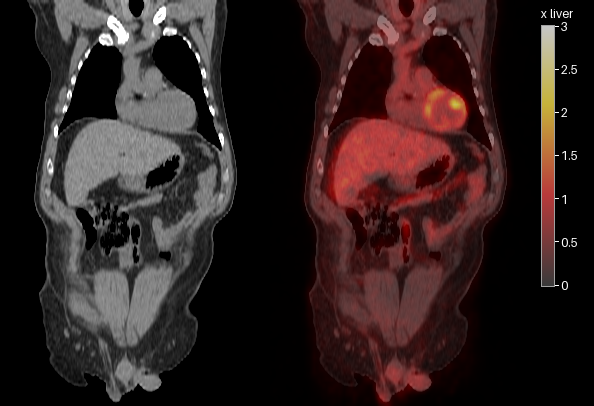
FDG PET/CT, coronal view; CT on the left, PET fused with CT on the right.
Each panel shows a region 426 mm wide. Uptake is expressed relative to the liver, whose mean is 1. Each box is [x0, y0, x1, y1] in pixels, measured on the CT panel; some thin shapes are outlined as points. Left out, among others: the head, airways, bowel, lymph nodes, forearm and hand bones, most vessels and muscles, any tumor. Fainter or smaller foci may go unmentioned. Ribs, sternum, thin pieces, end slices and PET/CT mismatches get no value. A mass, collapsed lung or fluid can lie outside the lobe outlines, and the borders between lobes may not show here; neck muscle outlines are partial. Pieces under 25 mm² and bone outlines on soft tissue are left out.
The plane lies in the front part of the trunk.
| Structure | Location | Uptake |
|---|---|---|
| liver | [64, 119, 171, 205] and [155, 134, 165, 146] and [177, 147, 179, 152] and [170, 141, 172, 146] | here 0.9 times the whole liver's mean |
| right middle lobe | [59, 84, 117, 130] | mean uptake 0.3 times the liver's |
| left upper lobe | outline 162,37 181,37 181,40 191,50 192,55 195,56 198,71 201,72 201,86 205,102 209,109 209,115 212,116 212,127 218,137 220,146 216,146 211,140 207,140 202,131 198,130 200,121 199,109 194,97 187,90 182,90 181,86 173,83 168,75 163,74 162,69 156,65 153,50 157,41 161,41 | mean uptake 0.2 times the liver's |
| right upper lobe | [75, 44, 121, 86] | mean uptake 0.3 times the liver's |
| stomach | [118, 153, 184, 193] | mean uptake 0.5 times the liver's |
| left thyroid lobe | [141, 0, 149, 21] | - |
| right thyroid lobe | [121, 0, 132, 21] | - |
| myocardium | [153, 91, 196, 133] | mean uptake 1.2 times the liver's |
| right atrium | [115, 84, 138, 124] | mean uptake 0.7 times the liver's |
| left ventricle | [163, 94, 190, 127] | mean uptake 1.0 times the liver's |
| right ventricle | [135, 100, 158, 130] | mean uptake 0.6 times the liver's |
| aorta | [123, 56, 134, 83] and [133, 75, 148, 96] and [137, 59, 138, 65] | - |
| main pulmonary artery | [144, 69, 162, 93] | mean uptake 0.7 times the liver's |
| left clavicle | [154, 9, 165, 24] | - |
| right clavicle | [108, 16, 128, 43] | - |
| right ribs | [99, 34, 111, 46] and [86, 50, 89, 58] and [78, 62, 81, 68] and [72, 75, 74, 83] and [67, 91, 71, 99] and [63, 106, 66, 111] and [54, 128, 57, 136] and [48, 159, 51, 168] | - |
| left ribs | [163, 28, 176, 36] and [183, 37, 190, 46] and [196, 53, 199, 61] and [201, 69, 205, 77] and [204, 87, 207, 96] and [210, 106, 213, 115] and [219, 134, 223, 146] | - |